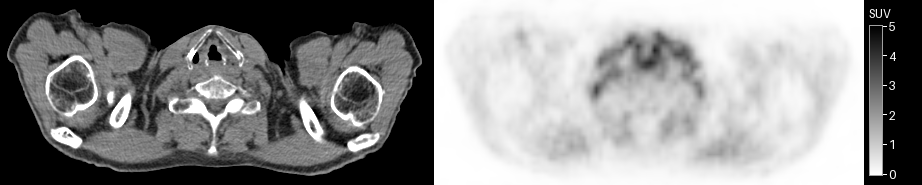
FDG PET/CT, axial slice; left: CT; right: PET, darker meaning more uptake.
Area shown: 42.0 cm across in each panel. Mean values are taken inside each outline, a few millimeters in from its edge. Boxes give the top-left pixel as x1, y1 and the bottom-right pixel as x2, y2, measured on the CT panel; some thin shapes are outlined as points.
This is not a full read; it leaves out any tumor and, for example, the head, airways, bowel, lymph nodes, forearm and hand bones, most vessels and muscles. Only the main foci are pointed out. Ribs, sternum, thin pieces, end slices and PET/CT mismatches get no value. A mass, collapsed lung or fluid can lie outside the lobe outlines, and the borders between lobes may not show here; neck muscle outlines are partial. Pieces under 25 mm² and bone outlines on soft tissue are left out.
The slice passes through the lower neck.
[{"structure": "left deep back muscles (part)", "location": "x1=222 y1=120 x2=250 y2=148", "uptake": "SUVmean about 1.4"}, {"structure": "right deep back muscles (part)", "location": "x1=174 y1=117 x2=205 y2=147", "uptake": "SUVmean about 1.4"}, {"structure": "left clavicle", "location": "x1=300 y1=101 x2=324 y2=142", "uptake": "SUVmean about 0.7"}, {"structure": "right clavicle", "location": "x1=108 y1=95 x2=130 y2=128", "uptake": "SUVmean about 0.5"}, {"structure": "left humerus", "location": "x1=331 y1=66 x2=382 y2=127", "uptake": "SUVmean about 0.3"}, {"structure": "right humerus", "location": "x1=46 y1=55 x2=97 y2=116", "uptake": "SUVmean about 0.3"}, {"structure": "left scapula", "location": "x1=348 y1=133 x2=378 y2=150", "uptake": "SUVmean about 0.3"}, {"structure": "right scapula", "location": "x1=51 y1=126 x2=80 y2=147 and x1=108 y1=93 x2=112 y2=101", "uptake": "SUVmean about 0.4"}, {"structure": "vertebrae (parts of two levels)", "location": "x1=196 y1=77 x2=238 y2=97 and x1=240 y1=89 x2=250 y2=96 and outline 174,98 182,100 195,98 201,101 207,113 214,117 224,114 229,101 239,98 246,104 251,101 259,103 259,108 255,113 243,113 238,106 229,106 216,127 212,128 208,118 201,111 174,113 169,110 169,103 and x1=229 y1=107 x2=238 y2=110 and x1=209 y1=146 x2=215 y2=151", "uptake": "SUVmean about 1.1"}]
Increased uptake in the lower neck, near the midline, in front of the spine covers x1=190 y1=33 x2=261 y2=71 (peak SUV 4.3 in this picture). Focal uptake in the lower neck, far right of the midline, at x1=159 y1=83 x2=169 y2=96: peak SUV 3.6 in this picture. A focus of increased uptake lies in the lower neck, far right of the midline, at x1=165 y1=56 x2=174 y2=64; peak SUV 2.9 in this picture. A focus of increased uptake lies in the lower neck, right of the midline, in front of the spine, at x1=176 y1=49 x2=188 y2=55; peak SUV 2.8 in this picture. There is a focus of increased uptake in the lower neck, right of the midline, in front of the spine (peak SUV 2.7 in this picture), at x1=173 y1=70 x2=184 y2=77.